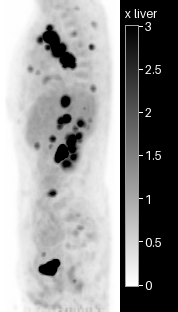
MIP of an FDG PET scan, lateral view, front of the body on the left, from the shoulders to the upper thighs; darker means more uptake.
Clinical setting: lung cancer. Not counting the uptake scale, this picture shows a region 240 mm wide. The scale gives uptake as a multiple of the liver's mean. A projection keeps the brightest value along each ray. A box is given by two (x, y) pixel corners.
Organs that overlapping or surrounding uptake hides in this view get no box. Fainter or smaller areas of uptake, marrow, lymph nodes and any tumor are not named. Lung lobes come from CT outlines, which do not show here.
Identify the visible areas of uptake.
From top to bottom:
Liver: (25, 84)-(97, 165); projected value about 1.1 x the liver's mean
Urinary bladder: (36, 259)-(61, 277); peak above 3 times the liver's mean, the top of the scale
Kidney region: (52, 114)-(91, 180); peak above 3 times the liver's mean, the top of the scale
Increased uptake at the level of the chest covers (41, 29)-(77, 70) (peak above 3 times the liver's mean, the top of the scale). A focus of increased uptake lies at the level of the abdomen, at (60, 95)-(69, 106); peak above 3 times the liver's mean, the top of the scale. A focus of increased uptake lies at the level of the chest, at (44, 24)-(54, 30); peak above 3 times the liver's mean, the top of the scale. There is a focus of increased uptake at the level of the abdomen (peak above 3 times the liver's mean, the top of the scale), at (56, 117)-(63, 124). There is a focus of increased uptake at the level of the pelvis (peak above 3 times the liver's mean, the top of the scale), at (47, 189)-(56, 197). There is a focus of increased uptake at the level of the chest (peak above 3 times the liver's mean, the top of the scale), at (36, 34)-(43, 45).
There is also increased uptake at (51, 134)-(56, 142) on this projection (peak above 3 times the liver's mean, the top of the scale).